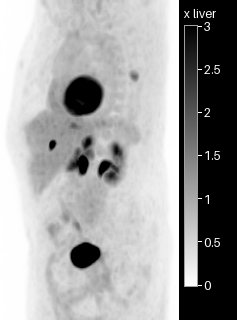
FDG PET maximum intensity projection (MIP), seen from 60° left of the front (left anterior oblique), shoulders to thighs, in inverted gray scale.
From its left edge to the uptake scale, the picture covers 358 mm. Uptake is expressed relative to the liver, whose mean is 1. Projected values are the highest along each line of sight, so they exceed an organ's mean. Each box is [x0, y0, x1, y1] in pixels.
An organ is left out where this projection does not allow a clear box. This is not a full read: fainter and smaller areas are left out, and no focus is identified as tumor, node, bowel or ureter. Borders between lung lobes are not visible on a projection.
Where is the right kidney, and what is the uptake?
At [61, 129, 100, 185]; peak above the display maximum of 3 x liver.
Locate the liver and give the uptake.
At [25, 107, 103, 188]; around 1.1 on the scale as projected.
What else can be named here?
Left kidney: [99, 137, 134, 190]; peak above the display maximum of 3 x liver
Heart: [46, 72, 105, 118]; peak above the display maximum of 3 x liver
Bladder: [68, 242, 103, 270]; peak above the display maximum of 3 x liver
A focus of increased uptake lies in the left lung field, in or next to the lower lobe of the left lung, at [130, 72, 138, 80]; up to 1.8 x liver.
There is also increased uptake at [48, 139, 56, 150] on this projection (peak above the display maximum of 3 x liver).